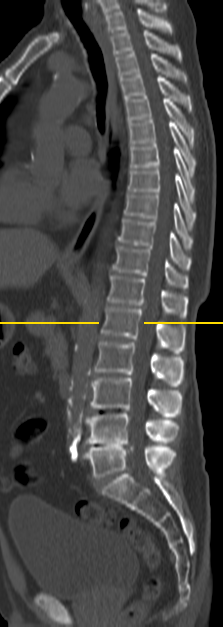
Sagittal CT along the spine; the yellow line, broken over the vertebra, marks the level of the next picture.
The slice is at L1.
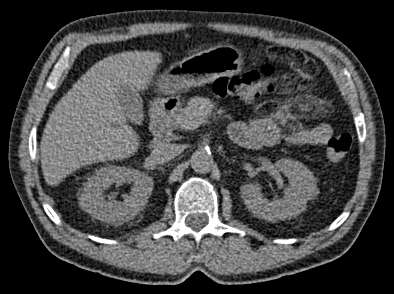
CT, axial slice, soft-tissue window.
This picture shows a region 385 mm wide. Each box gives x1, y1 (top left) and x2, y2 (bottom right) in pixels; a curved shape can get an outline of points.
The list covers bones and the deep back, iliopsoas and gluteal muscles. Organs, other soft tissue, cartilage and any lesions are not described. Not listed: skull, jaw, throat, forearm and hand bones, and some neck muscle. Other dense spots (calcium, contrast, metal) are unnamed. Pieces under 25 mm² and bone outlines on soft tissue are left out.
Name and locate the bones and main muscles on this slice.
The L1 vertebra is at outline 192,178 203,179 211,185 216,195 217,220 243,232 242,235 230,231 220,235 201,232 197,238 198,233 208,226 209,216 207,212 192,212 183,218 183,224 193,232 184,232 177,240 171,234 155,237 175,223 175,195 181,185. Left 10th rib: x1=355 y1=113 x2=365 y2=141. Left 11th rib: x1=329 y1=213 x2=348 y2=229. The left 12th rib is at x1=274 y1=239 x2=294 y2=243. Right 9th rib: x1=46 y1=82 x2=54 y2=87. Right 10th rib at x1=29 y1=128 x2=34 y2=158. The right 11th rib is at x1=44 y1=205 x2=59 y2=223. Right 12th rib at x1=89 y1=236 x2=117 y2=243. Left deep back muscles at x1=204 y1=236 x2=282 y2=271. Right deep back muscles at x1=106 y1=241 x2=193 y2=271. Left psoas: x1=224 y1=193 x2=228 y2=215. Right psoas at x1=164 y1=208 x2=170 y2=218.